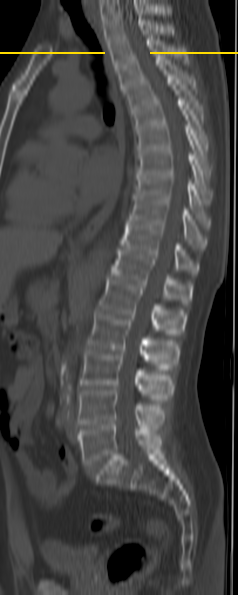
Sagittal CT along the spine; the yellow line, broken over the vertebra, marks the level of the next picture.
The line crosses the T3 vertebral body.
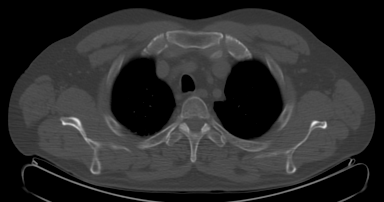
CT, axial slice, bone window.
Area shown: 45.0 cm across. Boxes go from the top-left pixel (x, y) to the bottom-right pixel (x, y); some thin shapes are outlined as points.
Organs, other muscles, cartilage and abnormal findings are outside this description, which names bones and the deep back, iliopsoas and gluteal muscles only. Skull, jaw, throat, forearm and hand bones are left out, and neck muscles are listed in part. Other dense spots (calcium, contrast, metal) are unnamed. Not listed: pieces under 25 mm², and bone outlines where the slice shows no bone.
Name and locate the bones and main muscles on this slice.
| Structure | Location |
|---|---|
| T3 | (180, 97) to (208, 118) and outline (181, 130) (188, 130) (192, 133) (205, 132) (198, 141) (194, 161) (190, 159) (191, 148) (189, 140) |
| part of T4 | (201, 124) to (223, 146) and (166, 132) to (181, 144) and (179, 123) to (188, 129) |
| left rib 2 | (267, 58) to (283, 82) |
| left rib 3 | (279, 105) to (292, 129) |
| left rib 4 | outline (210, 116) (229, 135) (260, 143) (260, 146) (265, 144) (264, 147) (249, 151) (235, 145) (210, 124) |
| right rib 2 | (107, 57) to (121, 84) |
| right rib 3 | (106, 116) to (121, 135) |
| right rib 4 | outline (177, 116) (180, 119) (178, 125) (164, 140) (152, 146) (139, 147) (142, 142) (171, 125) |
| sternum | (166, 30) to (221, 48) |
| left clavicle | (211, 48) to (222, 57) |
| left scapula | outline (313, 120) (325, 121) (326, 127) (313, 129) (296, 148) (292, 156) (296, 168) (293, 172) (286, 170) (285, 155) (274, 158) (264, 156) (269, 151) (289, 148) (298, 143) |
| right scapula | outline (65, 116) (79, 118) (89, 137) (112, 142) (121, 146) (121, 149) (100, 148) (97, 151) (100, 168) (98, 172) (92, 172) (92, 151) (77, 129) (62, 124) (60, 119) |
| left paraspinal muscles | (199, 140) to (225, 164) |
| right paraspinal muscles | (162, 139) to (188, 164) |